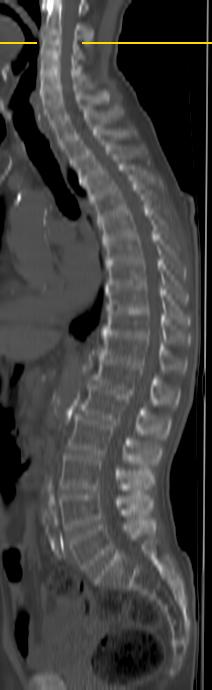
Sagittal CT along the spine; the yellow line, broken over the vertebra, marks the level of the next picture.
The line runs through the body of C3.
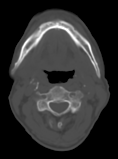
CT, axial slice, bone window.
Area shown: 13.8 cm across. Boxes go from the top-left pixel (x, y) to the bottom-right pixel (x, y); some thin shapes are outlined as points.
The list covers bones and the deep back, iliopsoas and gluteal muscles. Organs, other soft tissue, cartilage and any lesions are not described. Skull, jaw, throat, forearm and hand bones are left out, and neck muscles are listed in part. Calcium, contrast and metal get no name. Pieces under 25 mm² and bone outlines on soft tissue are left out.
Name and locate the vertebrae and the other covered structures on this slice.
Anatomy:
- Part of C2: (57, 122) to (61, 127)
- C3 vertebra: (36, 86) to (82, 115)